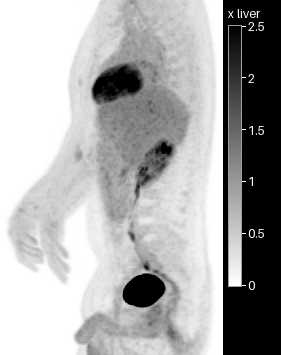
FDG PET maximum intensity projection (MIP), seen from the left side, shoulders to thighs, in inverted gray scale.
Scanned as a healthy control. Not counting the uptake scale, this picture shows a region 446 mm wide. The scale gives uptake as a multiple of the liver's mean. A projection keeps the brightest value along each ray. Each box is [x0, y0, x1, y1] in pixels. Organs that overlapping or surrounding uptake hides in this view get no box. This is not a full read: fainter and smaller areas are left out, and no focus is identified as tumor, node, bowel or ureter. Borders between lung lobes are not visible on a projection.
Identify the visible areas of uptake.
From top to bottom:
- Heart: [90, 54, 158, 105]; peak over 2.5 x liver, where the scale ends
- Liver: [88, 81, 189, 176]; projected value about 1.1 x the liver's mean
- Urinary bladder: [121, 273, 165, 308]; peak over 2.5 x liver, where the scale ends
- Kidney region: [130, 134, 177, 189]; peak over 2.5 x liver, where the scale ends